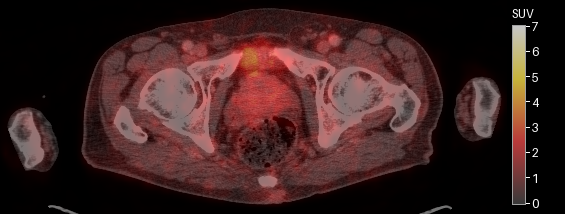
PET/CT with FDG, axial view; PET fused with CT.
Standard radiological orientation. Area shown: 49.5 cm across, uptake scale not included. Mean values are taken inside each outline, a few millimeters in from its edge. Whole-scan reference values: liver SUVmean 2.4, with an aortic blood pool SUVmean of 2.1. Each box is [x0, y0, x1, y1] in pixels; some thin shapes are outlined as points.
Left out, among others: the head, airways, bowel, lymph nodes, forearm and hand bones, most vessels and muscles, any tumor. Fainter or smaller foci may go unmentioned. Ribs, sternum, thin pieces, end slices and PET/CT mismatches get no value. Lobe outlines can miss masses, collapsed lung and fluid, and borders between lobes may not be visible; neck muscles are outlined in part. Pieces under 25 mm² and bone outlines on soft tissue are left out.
Pelvic level.
The urinary bladder is at [245, 52, 258, 67] and [267, 59, 275, 66]. Left femoral artery: [329, 35, 340, 46]. Right external iliac or femoral artery at [183, 41, 192, 51]. The left femoral vein is at [316, 39, 329, 52]. The right external iliac or femoral vein is at [193, 44, 206, 55]. The left gluteus maximus is at [293, 135, 403, 183], SUVmean 0.7. Right gluteus maximus, [119, 143, 243, 188], SUVmean 0.9. The right gluteus medius is at [104, 95, 114, 112]. Left iliopsoas [344, 41, 374, 63]: SUVmean 1.0. The right iliopsoas is at [149, 44, 178, 62], SUVmean 0.8. Left acetabulum, superior pubic ramus and ischium, outline 273,47 323,61 334,69 326,79 323,98 332,106 334,103 360,118 359,122 340,133 334,145 324,148 318,142 315,79 308,74 301,77 282,62 269,57 267,52, SUVmean 1.2. The right acetabulum, superior pubic ramus and ischium are at outline 241,52 242,58 234,71 212,84 208,113 212,151 204,151 166,123 203,102 201,86 191,75 189,77 187,69 192,64, SUVmean 1.1. The coccyx or lowest sacrum is at [258, 175, 275, 186]. Left femur, [329, 66, 419, 131], SUVmean 0.7. The right femur is at [137, 68, 196, 121] and [114, 107, 146, 142], SUVmean 0.7.